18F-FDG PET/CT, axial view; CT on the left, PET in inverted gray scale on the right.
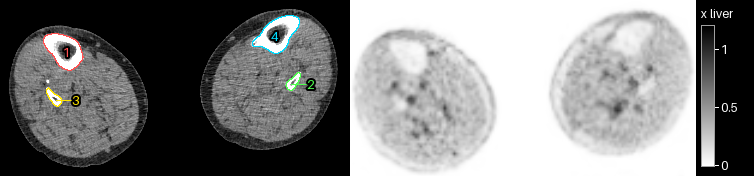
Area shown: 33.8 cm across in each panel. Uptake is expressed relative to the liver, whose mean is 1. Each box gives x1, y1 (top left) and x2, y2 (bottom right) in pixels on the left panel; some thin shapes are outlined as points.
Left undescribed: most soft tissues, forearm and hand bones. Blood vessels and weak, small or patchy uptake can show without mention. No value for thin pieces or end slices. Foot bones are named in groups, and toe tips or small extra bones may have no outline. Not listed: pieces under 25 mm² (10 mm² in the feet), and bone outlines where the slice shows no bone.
The slice passes through the lower legs.
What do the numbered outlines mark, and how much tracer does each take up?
1: right tibia, mean uptake 0.1 times the liver's
2: left fibula
3: right fibula
4: left tibia, mean uptake 0.1 times the liver's